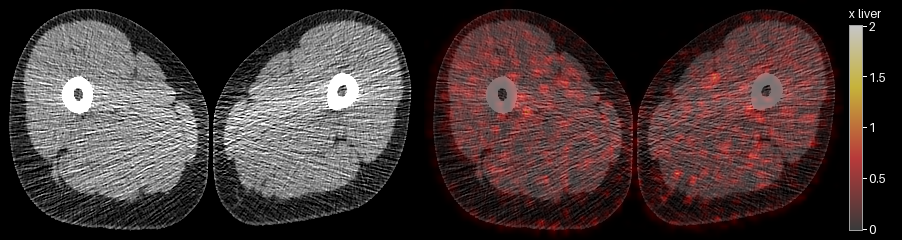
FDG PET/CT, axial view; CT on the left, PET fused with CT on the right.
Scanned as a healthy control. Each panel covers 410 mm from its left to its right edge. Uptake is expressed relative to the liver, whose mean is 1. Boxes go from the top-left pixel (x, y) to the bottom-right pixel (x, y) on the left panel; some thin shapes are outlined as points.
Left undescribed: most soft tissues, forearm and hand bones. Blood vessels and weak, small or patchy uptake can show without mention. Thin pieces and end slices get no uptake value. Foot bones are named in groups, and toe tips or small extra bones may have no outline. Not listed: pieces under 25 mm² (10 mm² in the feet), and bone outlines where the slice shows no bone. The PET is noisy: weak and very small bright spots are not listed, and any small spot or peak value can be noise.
Thighs.
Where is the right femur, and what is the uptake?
At (61, 76) to (93, 114); about 0.1 x liver.
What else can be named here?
Left femur: (326, 73) to (358, 110); about 0.1 x liver